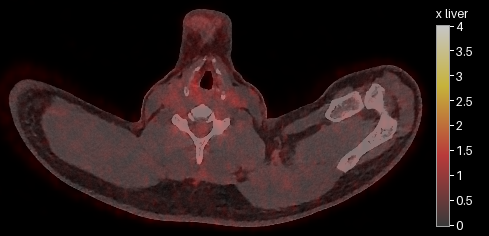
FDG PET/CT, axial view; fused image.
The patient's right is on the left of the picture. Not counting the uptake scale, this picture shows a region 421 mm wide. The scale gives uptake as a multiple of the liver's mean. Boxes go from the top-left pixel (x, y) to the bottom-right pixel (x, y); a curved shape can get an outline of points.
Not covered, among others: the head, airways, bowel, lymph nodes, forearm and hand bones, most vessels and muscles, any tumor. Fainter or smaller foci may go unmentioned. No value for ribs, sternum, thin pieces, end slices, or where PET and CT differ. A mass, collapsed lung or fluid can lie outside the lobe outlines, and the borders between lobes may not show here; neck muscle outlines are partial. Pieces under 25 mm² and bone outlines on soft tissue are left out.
Middle of the neck.
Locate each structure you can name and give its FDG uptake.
Structures:
- Left deep back muscles (part): (208, 148) to (232, 175); mean uptake 0.3 times the liver's
- Right deep back muscles (part): (171, 150) to (187, 167)
- Left clavicle: (321, 92) to (362, 122); mean uptake 0.3 times the liver's
- Left scapula: outline (372, 84) (379, 84) (390, 101) (391, 120) (383, 126) (391, 127) (391, 133) (366, 151) (347, 173) (331, 177) (332, 169) (380, 126) (377, 109) (364, 102) (364, 95); mean uptake 0.3 times the liver's
- Cervical vertebrae (parts of two levels): (192, 104) to (210, 111) and outline (188, 111) (200, 120) (212, 112) (219, 120) (231, 117) (225, 123) (225, 133) (212, 137) (201, 156) (195, 153) (191, 138) (172, 125) (174, 114) (184, 118)